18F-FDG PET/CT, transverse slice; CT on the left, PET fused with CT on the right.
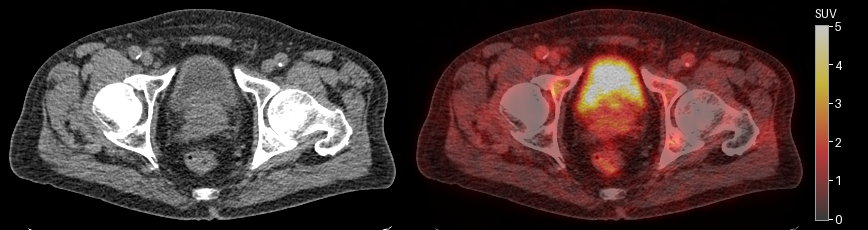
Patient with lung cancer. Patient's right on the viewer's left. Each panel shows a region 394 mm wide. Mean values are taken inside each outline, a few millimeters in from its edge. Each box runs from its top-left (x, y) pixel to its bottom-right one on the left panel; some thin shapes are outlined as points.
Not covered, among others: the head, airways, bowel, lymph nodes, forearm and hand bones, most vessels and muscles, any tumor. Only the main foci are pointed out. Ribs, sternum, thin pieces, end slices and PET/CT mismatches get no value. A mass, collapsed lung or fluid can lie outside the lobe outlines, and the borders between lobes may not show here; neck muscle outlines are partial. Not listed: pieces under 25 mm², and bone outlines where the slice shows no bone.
The slice passes through the pelvis.
On this slice:
- Urinary bladder: (170, 55) to (238, 111); peak over SUV 5, where the scale ends
- Left femoral artery: (274, 53) to (287, 66)
- Right external iliac or femoral artery: (128, 46) to (141, 59)
- Left femoral vein: (262, 60) to (276, 72)
- Right external iliac or femoral vein: (141, 52) to (153, 65)
- Left gluteus maximus: outline (358, 146) (367, 152) (366, 168) (358, 174) (294, 189) (258, 202) (236, 203) (233, 200) (234, 190) (254, 177) (317, 166); SUVmean about 0.7
- Right gluteus maximus: outline (50, 141) (105, 166) (126, 167) (152, 175) (180, 193) (183, 203) (171, 205) (59, 171) (44, 157) (45, 146); SUVmean about 0.7
- Right gluteus medius: (45, 93) to (79, 148); SUVmean about 1.0
- Right gluteus minimus: (70, 113) to (95, 139)
- Left iliopsoas: (287, 63) to (327, 100); SUVmean about 0.9
- Right iliopsoas: (91, 49) to (132, 74); SUVmean about 1.0
- Left acetabulum, superior pubic ramus and ischium: outline (234, 67) (253, 78) (278, 86) (275, 97) (275, 94) (271, 95) (264, 104) (264, 119) (269, 124) (269, 118) (279, 132) (289, 135) (297, 143) (255, 168) (251, 168) (251, 163) (259, 140) (257, 103) (237, 83); SUVmean about 1.4
- Right hip bone around the acetabulum: outline (174, 67) (169, 82) (153, 101) (149, 124) (150, 148) (155, 157) (153, 163) (140, 152) (117, 145) (108, 139) (107, 133) (126, 126) (133, 119) (137, 100) (141, 99) (140, 92) (125, 85) (127, 78) (133, 75) (160, 76); SUVmean about 1.2
- Coccyx or lowest sacrum: (196, 189) to (213, 199)
- Left femur: (268, 88) to (351, 154); SUVmean about 0.6
- Right femur: (92, 82) to (141, 131); SUVmean about 0.5